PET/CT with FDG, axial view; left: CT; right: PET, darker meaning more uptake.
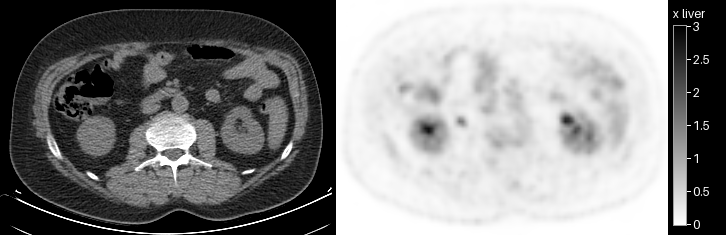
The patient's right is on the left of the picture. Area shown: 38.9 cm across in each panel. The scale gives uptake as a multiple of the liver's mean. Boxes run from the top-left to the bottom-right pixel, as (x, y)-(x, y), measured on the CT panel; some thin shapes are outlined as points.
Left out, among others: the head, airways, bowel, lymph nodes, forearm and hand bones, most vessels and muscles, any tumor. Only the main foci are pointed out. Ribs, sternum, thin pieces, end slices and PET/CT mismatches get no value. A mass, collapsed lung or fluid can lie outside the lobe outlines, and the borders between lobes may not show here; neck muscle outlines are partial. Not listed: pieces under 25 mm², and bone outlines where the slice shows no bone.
The slice passes through the abdomen.
Anatomy and uptake:
Left kidney: (220, 107)-(264, 152); mean uptake 1.2 times the liver's
Right kidney: (77, 116)-(116, 155); mean uptake 1.4 times the liver's
Spleen: (268, 99)-(287, 150); mean uptake 0.7 times the liver's
Aorta: (172, 96)-(189, 111); mean uptake 0.7 times the liver's
Inferior vena cava: (142, 103)-(159, 114)
Left deep back muscles: (180, 167)-(236, 201); mean uptake 0.2 times the liver's
Right deep back muscles: (111, 170)-(171, 203); mean uptake 0.2 times the liver's
Left psoas: (197, 121)-(214, 156); mean uptake 0.2 times the liver's
Right psoas: (129, 128)-(145, 160); mean uptake 0.3 times the liver's
Vertebra: (146, 125)-(195, 150) and outline (186, 154) (210, 165) (192, 162) (178, 164) (175, 178) (169, 164) (148, 164) (136, 170) (144, 162) (158, 155) (174, 162)
Right ribs: (47, 136)-(60, 157) and (87, 172)-(97, 179)
Left ribs: (282, 142)-(292, 158) and (243, 169)-(254, 173)
Increased uptake in or close to the left kidney lies at (227, 117)-(236, 123); peak uptake 2.6 times the liver's mean. Increased uptake in or close to the right kidney lies at (86, 124)-(97, 134); peak uptake 2.8 times the liver's mean.